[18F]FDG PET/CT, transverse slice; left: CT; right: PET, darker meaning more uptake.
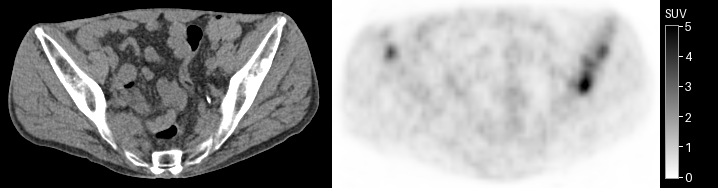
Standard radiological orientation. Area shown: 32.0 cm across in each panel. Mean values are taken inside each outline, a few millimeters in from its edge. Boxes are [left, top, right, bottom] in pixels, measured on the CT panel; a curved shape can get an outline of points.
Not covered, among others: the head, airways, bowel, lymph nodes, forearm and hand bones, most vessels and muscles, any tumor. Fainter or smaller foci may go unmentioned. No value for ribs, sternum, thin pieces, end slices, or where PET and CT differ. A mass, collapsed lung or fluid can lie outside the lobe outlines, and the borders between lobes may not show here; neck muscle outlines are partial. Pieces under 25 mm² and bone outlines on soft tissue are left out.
The slice passes through the pelvis.
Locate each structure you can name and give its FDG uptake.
On this slice:
Left iliac artery: [212, 44, 217, 49]
Left iliac vein: [206, 56, 217, 71]
Right iliac vein: [109, 55, 117, 68]
Left gluteus maximus: outline 295,104 302,104 303,112 294,123 236,154 212,162 214,156 244,133; SUVmean about 0.5
Right gluteus maximus: outline 21,110 79,130 120,153 128,163 111,162 79,146 37,134 27,128; SUVmean about 0.6
Left gluteus medius: outline 295,38 302,42 307,58 308,83 302,97 271,114 247,121 291,71; SUVmean about 0.7
Right gluteus medius: outline 23,50 33,62 37,77 49,97 79,118 82,126 54,115 35,114 20,105 15,94 15,73 18,55; SUVmean about 0.7
Left gluteus minimus: outline 286,32 294,36 287,68 273,91 257,100 258,90 272,68; SUVmean about 0.7
Right gluteus minimus: outline 32,41 37,42 46,63 62,82 73,105 58,100 50,91 30,52; SUVmean about 0.8
Left iliopsoas: [217, 18, 273, 69]; SUVmean about 0.8
Right iliopsoas: outline 55,32 62,33 84,53 103,53 108,65 102,77 97,80 89,77 61,48 52,35; SUVmean about 0.8
Left ilium: outline 279,17 286,18 286,21 260,87 232,133 216,148 230,80 258,50; SUVmean about 1.8 outside the focus
Right ilium: outline 38,26 100,88 111,142 104,139 96,124 79,110 59,80 36,36; SUVmean about 1.2
Sacrum: [150, 151, 181, 174] and [187, 138, 212, 163] and [125, 152, 148, 166]; SUVmean about 0.7
A focus of increased uptake lies in the left ilium, at [248, 77, 256, 90]; peak over SUV 5, where the scale ends.